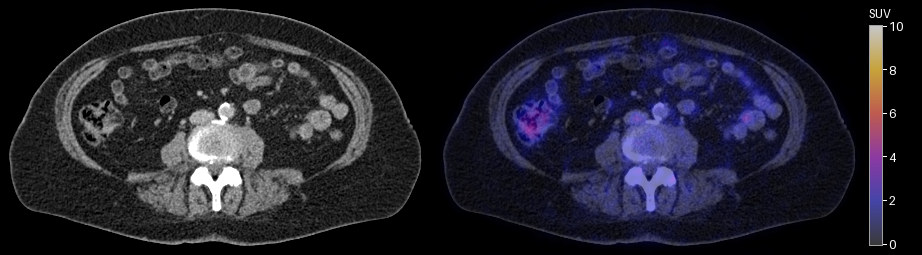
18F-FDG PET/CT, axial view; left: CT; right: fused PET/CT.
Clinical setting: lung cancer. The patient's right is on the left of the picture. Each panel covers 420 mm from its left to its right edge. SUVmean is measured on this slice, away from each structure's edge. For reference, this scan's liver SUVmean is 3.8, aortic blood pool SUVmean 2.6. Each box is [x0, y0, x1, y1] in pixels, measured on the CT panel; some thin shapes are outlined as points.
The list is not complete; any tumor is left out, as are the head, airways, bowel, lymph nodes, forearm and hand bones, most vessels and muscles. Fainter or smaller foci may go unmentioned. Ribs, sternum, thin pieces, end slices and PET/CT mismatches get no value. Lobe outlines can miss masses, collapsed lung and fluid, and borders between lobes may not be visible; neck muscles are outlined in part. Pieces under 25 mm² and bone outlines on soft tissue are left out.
Abdomen.
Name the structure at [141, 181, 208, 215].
Right deep back muscles, SUVmean about 1.0.
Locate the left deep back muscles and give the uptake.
At [224, 176, 283, 215]; SUVmean about 1.0.
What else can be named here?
Right psoas: [161, 133, 186, 167]; SUVmean about 0.8
Vertebrae (parts of two levels): [189, 142, 196, 155] and [191, 167, 206, 183] and [224, 167, 240, 184] and outline 223,171 230,173 233,184 226,183 220,187 220,207 215,211 212,206 214,196 211,188 205,183 197,184 198,178 201,173 206,173 216,182
Inferior vena cava: [189, 110, 213, 123]; SUVmean about 2.1, below the liver
Aorta: [218, 104, 234, 118]
Left psoas: [241, 127, 262, 166]; SUVmean about 1.3